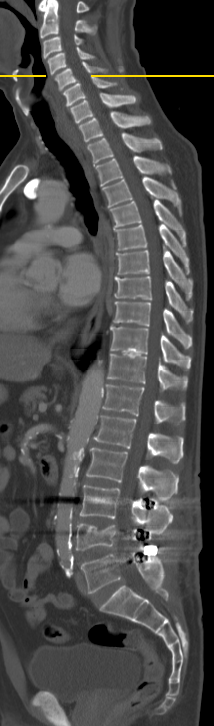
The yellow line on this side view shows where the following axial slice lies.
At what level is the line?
The line crosses the C5 vertebral body.
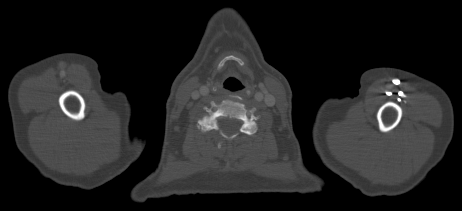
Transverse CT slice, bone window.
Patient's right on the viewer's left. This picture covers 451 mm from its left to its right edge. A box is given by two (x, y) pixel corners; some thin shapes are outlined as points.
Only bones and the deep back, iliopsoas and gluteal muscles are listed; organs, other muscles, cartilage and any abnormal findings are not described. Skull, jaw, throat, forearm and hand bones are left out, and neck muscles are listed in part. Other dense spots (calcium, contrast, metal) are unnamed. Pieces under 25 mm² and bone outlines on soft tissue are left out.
Labeled structures:
C5 vertebra: (198, 100)-(258, 134)
Left humerus: (376, 100)-(402, 133)
Right humerus: (58, 90)-(85, 121)
Left deep back muscles (part): (236, 144)-(250, 159)